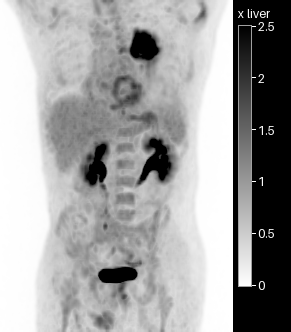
MIP of an FDG PET scan, seen from 25° left of the front (left anterior oblique), shoulders to thighs, in inverted gray scale.
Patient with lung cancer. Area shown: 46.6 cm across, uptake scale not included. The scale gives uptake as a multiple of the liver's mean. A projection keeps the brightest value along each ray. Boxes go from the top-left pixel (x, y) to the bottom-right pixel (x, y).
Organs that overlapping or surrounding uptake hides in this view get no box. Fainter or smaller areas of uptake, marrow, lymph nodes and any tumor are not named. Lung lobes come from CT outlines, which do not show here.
Organs that stand out:
- Right thyroid lobe: (93, 1) to (104, 17); projected value about 1.0 x the liver's mean
- Heart: (78, 64) to (147, 111); peak uptake 2.0 times the liver's mean
- Left kidney: (137, 136) to (179, 190); peak above 2.5 times the liver's mean, the top of the scale
- Right kidney: (75, 139) to (112, 195); peak above 2.5 times the liver's mean, the top of the scale
- Urinary bladder: (95, 266) to (139, 285); peak above 2.5 times the liver's mean, the top of the scale
Increased uptake over the aorta covers (124, 29) to (162, 67) (peak above 2.5 times the liver's mean, the top of the scale). Focal uptake in the left arm or shoulder, at (198, 9) to (206, 17): peak uptake 1.7 times the liver's mean. Focal uptake in the chest, left of the midline, at (118, 47) to (123, 55): peak uptake 1.7 times the liver's mean.